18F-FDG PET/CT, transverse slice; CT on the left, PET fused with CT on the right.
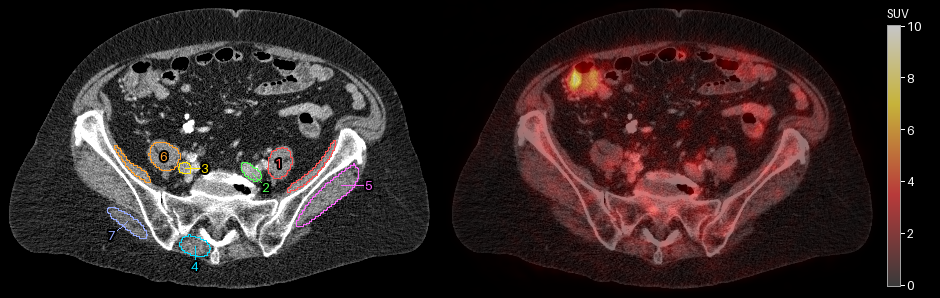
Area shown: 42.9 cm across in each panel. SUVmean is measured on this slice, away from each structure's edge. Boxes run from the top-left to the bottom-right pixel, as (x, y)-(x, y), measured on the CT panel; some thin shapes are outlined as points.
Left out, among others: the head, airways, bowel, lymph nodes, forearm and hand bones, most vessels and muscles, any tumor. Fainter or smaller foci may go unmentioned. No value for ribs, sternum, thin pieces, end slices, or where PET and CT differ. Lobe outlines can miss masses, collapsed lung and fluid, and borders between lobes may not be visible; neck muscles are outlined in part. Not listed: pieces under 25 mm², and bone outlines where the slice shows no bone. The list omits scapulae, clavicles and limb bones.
Pelvic level.
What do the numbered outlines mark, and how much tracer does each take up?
1: left psoas and iliacus, SUVmean 1.7
2: left iliac vein
3: right iliac vein
4: right deep back muscles, SUVmean 1.4
5: left gluteus medius, SUVmean 1.1
6: right psoas and iliacus, SUVmean 1.7
7: right gluteus maximus, SUVmean 1.2
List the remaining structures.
Left iliac artery: (256, 159)-(267, 169)
Right iliac artery: (187, 153)-(197, 161)
Left deep back muscles: (224, 240)-(255, 259); SUVmean 1.4
Left gluteus maximus: (291, 230)-(306, 239)
Right gluteus medius: outline (84, 148) (92, 151) (129, 191) (140, 212) (133, 213) (119, 206) (88, 186) (78, 175) (74, 169) (74, 153); SUVmean 1.3
Left hip bone: outline (344, 128) (354, 131) (364, 143) (360, 164) (352, 162) (316, 187) (298, 210) (283, 243) (275, 252) (265, 256) (259, 244) (262, 227) (278, 212) (285, 197) (301, 190) (318, 175) (335, 152) (339, 134); SUVmean 1.9
Right hip bone: outline (93, 110) (101, 111) (107, 141) (124, 166) (136, 179) (160, 193) (161, 206) (177, 230) (170, 249) (161, 246) (153, 236) (138, 199) (110, 163) (86, 142) (76, 144) (74, 122); SUVmean 1.7
Sacrum: (162, 191)-(277, 236) and outline (201, 227) (215, 240) (223, 239) (225, 234) (233, 228) (238, 231) (238, 235) (227, 243) (219, 244) (218, 253) (215, 256) (213, 253) (215, 247) (199, 236) (199, 228); SUVmean 2.1
Vertebra: (204, 171)-(254, 187)
There is also increased uptake at (125, 68)-(154, 90) (peak SUV 8.8 in this picture), outside the named organs.